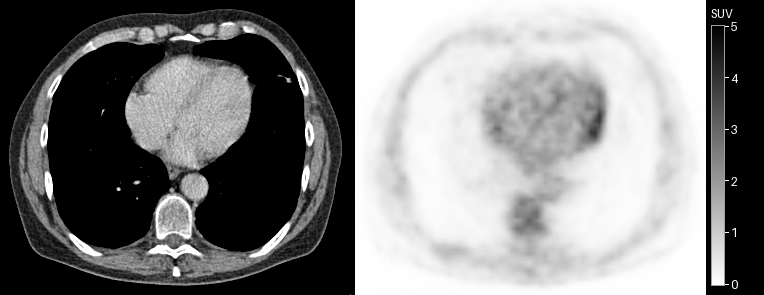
FDG PET/CT, axial view; CT on the left, PET in inverted gray scale on the right.
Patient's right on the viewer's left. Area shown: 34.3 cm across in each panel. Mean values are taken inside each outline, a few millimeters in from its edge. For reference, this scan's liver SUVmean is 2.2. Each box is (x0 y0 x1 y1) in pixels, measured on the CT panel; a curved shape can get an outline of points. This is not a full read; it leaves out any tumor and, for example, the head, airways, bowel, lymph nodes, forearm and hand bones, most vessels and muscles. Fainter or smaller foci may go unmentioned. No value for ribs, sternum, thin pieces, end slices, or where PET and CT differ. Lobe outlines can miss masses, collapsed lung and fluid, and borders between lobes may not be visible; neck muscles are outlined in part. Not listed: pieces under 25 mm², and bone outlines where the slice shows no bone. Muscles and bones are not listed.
Thoracic level.
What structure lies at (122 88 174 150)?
Right atrium, SUVmean about 1.7, below the liver.
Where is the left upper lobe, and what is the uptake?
At (195 34 294 85); SUVmean about 0.3, well below the liver.
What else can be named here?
Myocardium: outline 222,65 240,65 248,69 257,94 246,133 225,153 212,156 207,151 229,138 246,111 247,86 241,75 235,71 221,74 203,101 181,117 180,125 176,124 175,115 196,85; SUVmean about 2.0, similar to the liver
Aorta: (181 174 208 201); SUVmean about 1.4, below the liver
Left lower lobe: (196 75 305 250); SUVmean about 0.2, well below the liver
Left atrium: (164 128 206 162); SUVmean about 1.7, below the liver
Right ventricle: (147 55 221 116); SUVmean about 1.4, below the liver
Right middle lobe: (55 43 163 110); SUVmean about 0.3, well below the liver
Right lower lobe: (49 91 169 247); SUVmean about 0.2, well below the liver
Left ventricle: (181 72 246 150); SUVmean about 1.9, similar to the liver